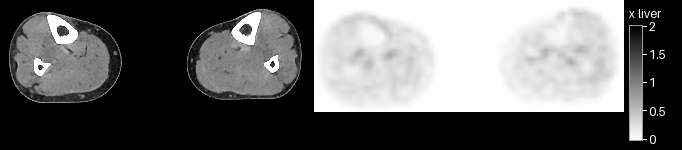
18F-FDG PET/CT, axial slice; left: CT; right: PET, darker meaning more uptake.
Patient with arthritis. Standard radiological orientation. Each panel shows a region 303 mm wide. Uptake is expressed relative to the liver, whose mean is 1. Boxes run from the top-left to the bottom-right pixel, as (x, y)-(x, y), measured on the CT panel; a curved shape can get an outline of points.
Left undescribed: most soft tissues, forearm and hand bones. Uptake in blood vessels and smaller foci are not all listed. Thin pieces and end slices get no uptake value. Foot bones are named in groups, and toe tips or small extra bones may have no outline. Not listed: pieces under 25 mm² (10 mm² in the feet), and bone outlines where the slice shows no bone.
The slice passes through the lower legs.
Structures:
Left fibula: (265, 55)-(279, 71)
Right fibula: (33, 58)-(49, 76)
Left tibia: (232, 11)-(261, 45); mean uptake 0.1 times the liver's
Right tibia: (47, 14)-(78, 43); mean uptake 0.2 times the liver's